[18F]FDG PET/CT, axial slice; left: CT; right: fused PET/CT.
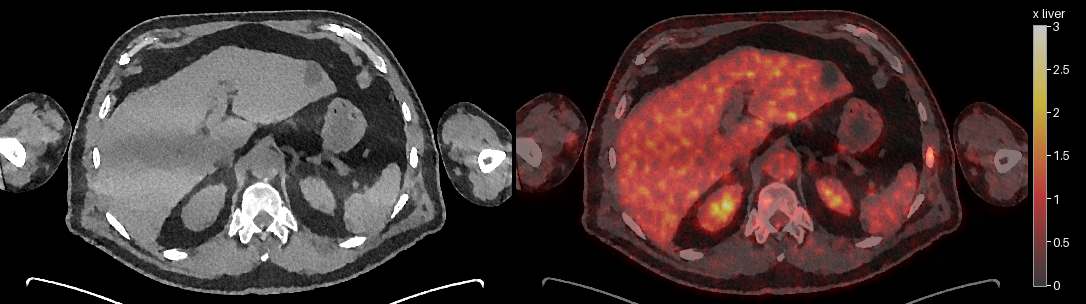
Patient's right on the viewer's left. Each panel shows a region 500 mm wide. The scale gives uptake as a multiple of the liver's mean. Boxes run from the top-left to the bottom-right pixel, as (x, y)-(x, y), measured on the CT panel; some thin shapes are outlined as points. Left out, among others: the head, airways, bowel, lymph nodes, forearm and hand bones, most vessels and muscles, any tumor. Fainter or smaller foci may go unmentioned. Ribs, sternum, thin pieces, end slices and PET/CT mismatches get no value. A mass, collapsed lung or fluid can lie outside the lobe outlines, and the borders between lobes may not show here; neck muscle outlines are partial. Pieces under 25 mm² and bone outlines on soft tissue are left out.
The slice passes through the abdomen.
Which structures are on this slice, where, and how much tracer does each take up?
On this slice:
Left adrenal gland: (290, 151)-(298, 168)
Right adrenal gland: (222, 159)-(232, 165)
Left kidney: (299, 177)-(338, 213); mean uptake 1.2 times the liver's
Right kidney: (181, 182)-(226, 230); mean uptake 1.4 times the liver's
Liver: (100, 45)-(335, 242); mean uptake on this slice 1.0 times the whole liver's mean
Spleen: (345, 163)-(400, 233); mean uptake 0.7 times the liver's
Stomach: (322, 97)-(366, 151); mean uptake 0.3 times the liver's
Aorta: (249, 148)-(281, 178); mean uptake 0.8 times the liver's
Inferior vena cava: (216, 143)-(237, 162); mean uptake 0.8 times the liver's
Portal and splenic vein: outline (226, 83) (234, 83) (235, 88) (225, 91) (223, 115) (207, 128) (204, 123) (213, 106) (219, 101) (219, 86) and (330, 159)-(344, 171)
Left deep back muscles: (271, 235)-(339, 269); mean uptake 0.3 times the liver's
Right deep back muscles: (189, 241)-(257, 274); mean uptake 0.2 times the liver's
Left humerus: (479, 148)-(506, 173); mean uptake 0.2 times the liver's
Right humerus: (0, 137)-(25, 167); mean uptake 0.2 times the liver's
Vertebra: (238, 182)-(287, 242); mean uptake 0.6 times the liver's
Right ribs: (100, 97)-(108, 119) and (94, 149)-(99, 168) and (228, 212)-(241, 235) and (107, 215)-(130, 239) and (164, 250)-(187, 259)
Left ribs: (377, 55)-(387, 72) and (403, 104)-(410, 120) and (411, 149)-(417, 168) and (391, 195)-(407, 217) and (284, 210)-(298, 230) and (338, 238)-(364, 246)
On PET there is increased uptake at (198, 205)-(202, 212) and (206, 201)-(215, 210), in or next to the right kidney (brightest of these: peak uptake 2.8 times the liver's mean).